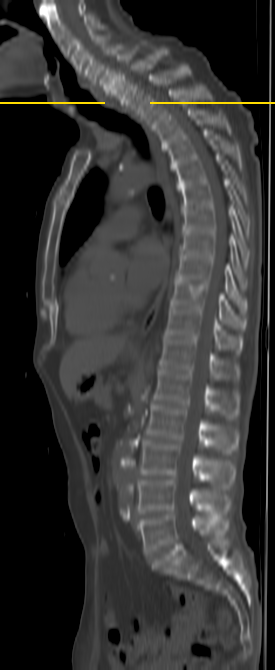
Sagittal CT along the spine; the yellow line, broken over the vertebra, marks the level of the next picture.
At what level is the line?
Level: T1.
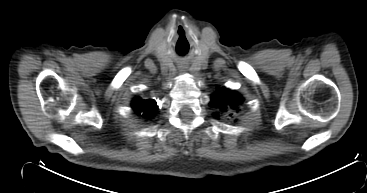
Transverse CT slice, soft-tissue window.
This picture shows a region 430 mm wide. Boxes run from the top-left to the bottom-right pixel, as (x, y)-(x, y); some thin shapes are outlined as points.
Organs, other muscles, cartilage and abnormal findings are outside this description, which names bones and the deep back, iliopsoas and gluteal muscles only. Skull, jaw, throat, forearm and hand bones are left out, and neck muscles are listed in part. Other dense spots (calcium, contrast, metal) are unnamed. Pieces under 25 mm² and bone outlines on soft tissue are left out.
| Structure | Location |
|---|---|
| T1 | (170, 77)-(200, 98) |
| part of T2 | (169, 99)-(202, 137) |
| part of T3 | (206, 128)-(216, 137) and (159, 129)-(167, 138) |
| left rib 1 | (225, 81)-(240, 89) |
| left rib 2 | (248, 100)-(258, 110) |
| left rib 3 | (212, 124)-(243, 133) |
| right rib 1 | (130, 84)-(146, 91) |
| right rib 2 | (118, 107)-(130, 116) and (155, 98)-(166, 106) |
| right rib 3 | (136, 130)-(160, 136) |
| left clavicle | (240, 63)-(258, 81) |
| right clavicle | (112, 69)-(129, 88) |
| left humerus | (297, 74)-(339, 121) |
| right humerus | (36, 69)-(76, 118) |
| left scapula | (275, 102)-(302, 128) and (303, 130)-(330, 148) |
| right scapula | (49, 133)-(80, 151) and (75, 107)-(101, 127) |
| left paraspinal muscles | (191, 129)-(213, 151) |
| right paraspinal muscles | (160, 125)-(182, 151) |